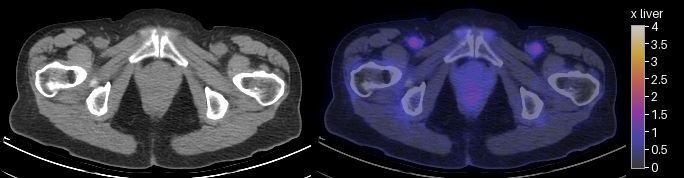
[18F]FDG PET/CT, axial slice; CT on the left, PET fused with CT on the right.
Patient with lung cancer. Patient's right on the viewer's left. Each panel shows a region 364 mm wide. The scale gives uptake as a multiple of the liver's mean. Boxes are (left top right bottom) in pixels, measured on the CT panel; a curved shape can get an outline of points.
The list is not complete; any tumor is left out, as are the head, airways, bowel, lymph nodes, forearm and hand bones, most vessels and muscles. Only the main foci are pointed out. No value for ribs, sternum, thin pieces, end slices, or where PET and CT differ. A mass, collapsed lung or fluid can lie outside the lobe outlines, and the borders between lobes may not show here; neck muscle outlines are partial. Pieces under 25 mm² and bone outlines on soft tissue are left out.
The slice passes through the pelvis.
[{"structure": "left femoral artery", "location": "(220 45 224 50)"}, {"structure": "right femoral artery", "location": "(94 38 101 44)"}, {"structure": "left gluteus maximus", "location": "(174 110 272 154)", "uptake": "mean uptake 0.3 times the liver's"}, {"structure": "right gluteus maximus", "location": "(39 100 134 152)", "uptake": "mean uptake 0.3 times the liver's"}, {"structure": "left iliopsoas", "location": "(230 55 248 69)", "uptake": "mean uptake 0.3 times the liver's"}, {"structure": "right iliopsoas", "location": "(68 44 90 61)", "uptake": "mean uptake 0.3 times the liver's"}, {"structure": "left ischium", "location": "(205 88 227 119)", "uptake": "mean uptake 0.3 times the liver's"}, {"structure": "left pubic bone", "location": "(160 32 187 66)", "uptake": "mean uptake 0.4 times the liver's"}, {"structure": "right ischium", "location": "(86 83 109 115)", "uptake": "mean uptake 0.5 times the liver's"}, {"structure": "right pubic bone", "location": "(129 30 158 62)", "uptake": "mean uptake 0.5 times the liver's"}, {"structure": "left femur", "location": "(233 71 283 105)", "uptake": "mean uptake 0.2 times the liver's"}, {"structure": "right femur", "location": "(35 62 86 96)", "uptake": "mean uptake 0.3 times the liver's"}]